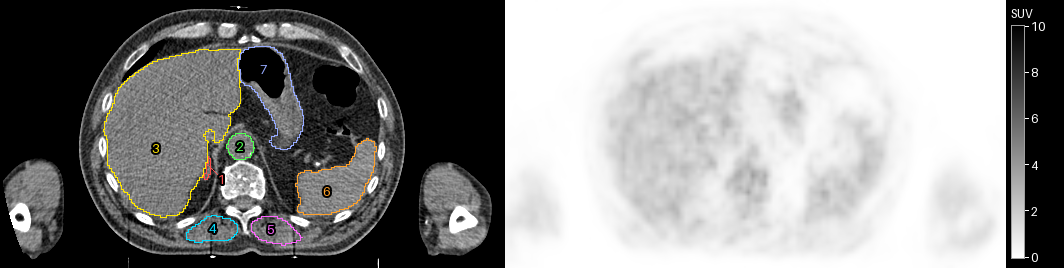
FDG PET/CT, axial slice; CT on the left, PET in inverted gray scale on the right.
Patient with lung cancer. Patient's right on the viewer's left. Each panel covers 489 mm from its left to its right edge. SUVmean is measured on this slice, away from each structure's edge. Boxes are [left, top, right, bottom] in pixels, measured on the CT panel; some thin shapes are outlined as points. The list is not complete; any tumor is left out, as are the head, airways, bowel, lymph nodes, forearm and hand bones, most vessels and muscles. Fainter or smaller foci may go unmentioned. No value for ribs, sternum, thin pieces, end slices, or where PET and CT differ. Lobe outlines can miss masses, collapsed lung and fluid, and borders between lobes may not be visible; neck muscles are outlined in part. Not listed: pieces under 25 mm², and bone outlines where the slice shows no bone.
Abdomen.
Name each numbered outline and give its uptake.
1: right adrenal gland
2: aorta, SUVmean 1.4
3: liver, SUVmean 1.9
4: right deep back muscles, SUVmean 1.0
5: left deep back muscles, SUVmean 0.9
6: spleen, SUVmean 1.9
7: stomach, SUVmean 1.1
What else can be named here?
Right middle lobe: [126, 41, 162, 75]
Inferior vena cava: [204, 130, 213, 140]
Left humerus: [450, 206, 476, 233]; SUVmean 0.5
Right humerus: [10, 203, 30, 232]; SUVmean 1.2
Vertebra: [221, 161, 263, 199] and [226, 207, 259, 232]; SUVmean 2.5
Right ribs: [124, 49, 143, 69] and [103, 93, 111, 111] and [100, 138, 105, 155] and [107, 173, 117, 191] and [137, 213, 154, 225] and [178, 218, 194, 226]
Left ribs: [343, 47, 362, 72] and [378, 100, 387, 117] and [378, 143, 384, 159] and [368, 176, 377, 192] and [334, 212, 350, 222] and [291, 215, 308, 225]